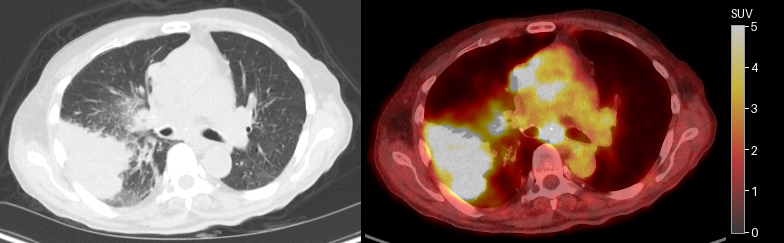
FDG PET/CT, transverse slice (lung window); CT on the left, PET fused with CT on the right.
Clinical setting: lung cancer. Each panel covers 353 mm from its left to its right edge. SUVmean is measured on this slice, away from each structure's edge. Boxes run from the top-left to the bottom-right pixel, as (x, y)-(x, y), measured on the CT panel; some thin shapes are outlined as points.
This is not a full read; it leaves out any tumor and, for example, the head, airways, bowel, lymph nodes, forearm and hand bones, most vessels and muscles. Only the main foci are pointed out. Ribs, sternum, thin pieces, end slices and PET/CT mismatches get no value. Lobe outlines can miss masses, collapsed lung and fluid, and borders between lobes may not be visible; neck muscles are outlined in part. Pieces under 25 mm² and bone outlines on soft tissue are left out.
The slice passes through the chest.
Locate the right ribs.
At (92, 43)-(113, 56) and (57, 77)-(69, 92) and (50, 106)-(58, 123) and (54, 141)-(64, 165) and (164, 173)-(167, 182) and outline (76, 186) (82, 188) (117, 214) (107, 216) (92, 208) (79, 194).
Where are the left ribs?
At (244, 33)-(270, 46) and (289, 63)-(302, 78) and (306, 96)-(314, 113) and (295, 133)-(307, 163) and (243, 185)-(276, 198).
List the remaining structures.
Pulmonary artery: outline (215, 80) (227, 84) (230, 112) (244, 135) (241, 142) (226, 138) (205, 113) (197, 112) (173, 120) (159, 118) (161, 111) (189, 101); SUVmean about 3.1
Left scapula: outline (324, 128) (331, 128) (332, 133) (313, 146) (308, 156) (307, 165) (296, 179) (291, 180) (291, 177) (303, 167) (306, 154) (317, 134)
Aorta: (169, 45)-(210, 84) and (203, 145)-(230, 176); SUVmean about 3.2
Left lower lobe: (220, 148)-(275, 190); SUVmean about 1.0
Right scapula: outline (29, 152) (42, 156) (56, 183) (61, 188) (75, 194) (78, 199) (72, 199) (65, 194) (53, 182) (44, 166) (35, 164) (29, 159)
Vertebrae (parts of two levels): (171, 145)-(191, 155) and (157, 156)-(214, 202) and (186, 200)-(190, 208)
Left deep back muscles: (194, 196)-(230, 212); SUVmean about 1.5
Right deep back muscles: (153, 198)-(184, 217); SUVmean about 1.5
Right upper lobe: (60, 33)-(188, 121); SUVmean about 0.8
Left upper lobe: (211, 31)-(305, 178); SUVmean about 0.7
Right lower lobe: (109, 133)-(175, 207); SUVmean about 1.4
Sternum: (162, 22)-(189, 32)
An area of increased uptake lies in the chest, right of the midline, next to a right rib, covering (64, 126)-(124, 199); peak over SUV 5, where the scale ends. There is a focus of increased uptake in the chest, near the midline, next to the spine (peak over SUV 5, where the scale ends), at (174, 124)-(198, 143). Focal uptake in the chest, right of the midline, next to the right upper lobe and the aorta, at (145, 61)-(171, 90): peak over SUV 5, where the scale ends. Focal uptake in the chest, right of the midline, at (123, 115)-(137, 134): peak over SUV 5, where the scale ends. There is a focus of increased uptake in the chest, near the midline, next to the aorta and the pulmonary artery (peak over SUV 5, where the scale ends), at (173, 85)-(193, 98).